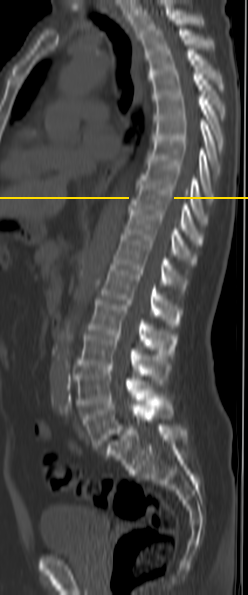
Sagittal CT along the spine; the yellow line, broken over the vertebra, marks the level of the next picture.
The line crosses the T10 vertebral body.
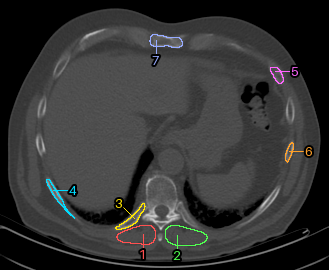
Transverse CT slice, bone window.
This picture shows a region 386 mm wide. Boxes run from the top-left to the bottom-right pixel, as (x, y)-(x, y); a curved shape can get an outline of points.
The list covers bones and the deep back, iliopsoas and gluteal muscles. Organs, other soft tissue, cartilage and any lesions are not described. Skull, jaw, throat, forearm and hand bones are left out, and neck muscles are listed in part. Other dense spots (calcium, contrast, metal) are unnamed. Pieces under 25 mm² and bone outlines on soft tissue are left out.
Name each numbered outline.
1: right deep back muscles
2: left deep back muscles
3: right 10th rib
4: right 9th rib
5: left 6th rib
6: left 8th rib
7: sternum
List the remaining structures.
Part of T8: (158, 234)-(161, 240)
Part of T9: (143, 217)-(178, 229)
T10 vertebra: (143, 175)-(178, 217)
Left 7th rib: (286, 99)-(294, 123)
Left 9th rib: outline (278, 186) (279, 190) (271, 203) (260, 214) (238, 228) (238, 226) (248, 221) (255, 214)
Left 10th rib: (178, 202)-(199, 227)
Right 6th rib: (53, 57)-(68, 78)
Right 7th rib: (38, 98)-(45, 118)
Right 8th rib: (36, 136)-(44, 156)